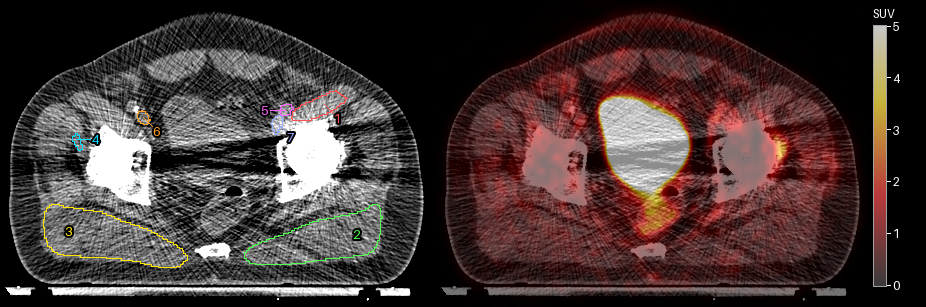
PET/CT with FDG, axial view; left: CT; right: fused PET/CT.
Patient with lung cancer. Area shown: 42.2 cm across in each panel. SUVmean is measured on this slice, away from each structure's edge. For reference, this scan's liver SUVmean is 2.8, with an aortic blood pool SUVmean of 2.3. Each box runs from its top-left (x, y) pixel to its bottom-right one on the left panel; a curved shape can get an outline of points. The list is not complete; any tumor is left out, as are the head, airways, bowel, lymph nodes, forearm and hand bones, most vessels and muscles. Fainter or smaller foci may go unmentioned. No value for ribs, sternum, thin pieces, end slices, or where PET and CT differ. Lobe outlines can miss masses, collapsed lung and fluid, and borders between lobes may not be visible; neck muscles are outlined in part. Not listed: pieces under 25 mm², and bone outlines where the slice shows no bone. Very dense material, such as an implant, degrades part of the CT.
Pelvis.
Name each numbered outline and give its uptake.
1: left iliopsoas, SUVmean 0.8
2: left gluteus maximus, SUVmean 0.6
3: right gluteus maximus, SUVmean 0.6
4: right gluteus minimus
5: left external iliac or femoral artery
6: right external iliac or femoral vein
7: left external iliac or femoral vein
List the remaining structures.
Urinary bladder: (163, 97) to (240, 146); peak above SUV 5, the top of the scale
Right external iliac or femoral artery: (126, 101) to (137, 112)
Left gluteus medius: (345, 185) to (374, 206); SUVmean 0.7
Right gluteus medius: outline (41, 131) (51, 133) (56, 142) (54, 164) (57, 169) (80, 182) (90, 193) (90, 200) (76, 206) (64, 206) (52, 197) (38, 146) (37, 136); SUVmean 0.8
Right iliopsoas: (87, 99) to (137, 137); SUVmean 0.7
Left hip bone: (277, 118) to (344, 201); SUVmean 0.5
Right hip bone: (89, 125) to (150, 204); SUVmean 0.8
Sacrum: (197, 244) to (230, 257); SUVmean 0.7
Right femur: (113, 153) to (132, 166)
On PET there is increased uptake at (164, 98) to (252, 185), in or next to the urinary bladder (peak above SUV 5, the top of the scale).
There is increased uptake at (195, 180) to (230, 194) (peak above SUV 5, the top of the scale).